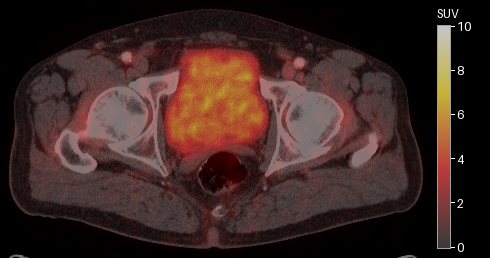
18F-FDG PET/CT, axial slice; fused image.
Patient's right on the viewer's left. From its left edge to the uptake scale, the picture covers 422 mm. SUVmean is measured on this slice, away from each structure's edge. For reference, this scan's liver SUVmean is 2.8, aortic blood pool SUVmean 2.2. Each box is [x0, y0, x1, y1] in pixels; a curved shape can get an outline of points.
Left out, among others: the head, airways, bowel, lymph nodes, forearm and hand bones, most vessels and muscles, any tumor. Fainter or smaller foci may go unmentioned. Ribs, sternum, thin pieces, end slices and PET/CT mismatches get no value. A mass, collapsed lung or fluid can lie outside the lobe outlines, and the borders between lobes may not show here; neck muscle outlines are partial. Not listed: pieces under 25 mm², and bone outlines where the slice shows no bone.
The slice passes through the pelvis.
[{"structure": "urinary bladder", "location": "[165, 49, 267, 151]", "uptake": "peak SUV 6.7 in this picture"}, {"structure": "left femoral artery", "location": "[294, 57, 304, 66]"}, {"structure": "right femoral artery", "location": "[122, 52, 132, 62]"}, {"structure": "left femoral vein", "location": "[282, 63, 295, 79]"}, {"structure": "right femoral vein", "location": "[133, 55, 147, 71]"}, {"structure": "left gluteus maximus", "location": "[237, 160, 401, 231]", "uptake": "SUVmean 0.6"}, {"structure": "right gluteus maximus", "location": "[34, 166, 193, 231]", "uptake": "SUVmean 0.6"}, {"structure": "right gluteus medius", "location": "[37, 123, 53, 151]", "uptake": "SUVmean 0.8"}, {"structure": "left gluteus minimus", "location": "[360, 103, 367, 116]"}, {"structure": "left iliopsoas", "location": "[307, 60, 349, 88]", "uptake": "SUVmean 0.7"}, {"structure": "right iliopsoas", "location": "[74, 57, 122, 79]", "uptake": "SUVmean 0.7"}, {"structure": "left hip bone around the acetabulum", "location": "outline 260,77 268,81 293,81 306,89 289,109 290,129 300,140 327,147 319,156 290,163 267,176 265,170 276,148 277,120 273,103 260,92", "uptake": "SUVmean 0.9"}, {"structure": "right hip bone around the acetabulum", "location": "outline 176,70 179,74 175,91 162,98 156,115 156,143 167,170 163,176 147,163 123,156 110,146 113,140 129,137 142,125 145,107 126,87 139,78 161,77", "uptake": "SUVmean 1.0"}, {"structure": "coccyx or lowest sacrum", "location": "[213, 206, 221, 216]"}, {"structure": "left femur", "location": "[286, 91, 343, 147] and [352, 135, 375, 166]", "uptake": "SUVmean 0.5"}, {"structure": "right femur", "location": "[55, 86, 148, 173]", "uptake": "SUVmean 0.6"}]